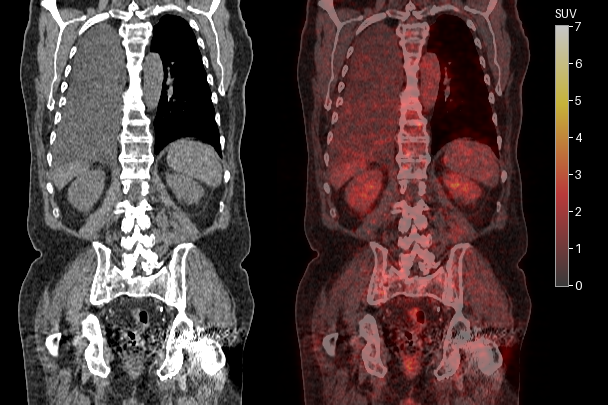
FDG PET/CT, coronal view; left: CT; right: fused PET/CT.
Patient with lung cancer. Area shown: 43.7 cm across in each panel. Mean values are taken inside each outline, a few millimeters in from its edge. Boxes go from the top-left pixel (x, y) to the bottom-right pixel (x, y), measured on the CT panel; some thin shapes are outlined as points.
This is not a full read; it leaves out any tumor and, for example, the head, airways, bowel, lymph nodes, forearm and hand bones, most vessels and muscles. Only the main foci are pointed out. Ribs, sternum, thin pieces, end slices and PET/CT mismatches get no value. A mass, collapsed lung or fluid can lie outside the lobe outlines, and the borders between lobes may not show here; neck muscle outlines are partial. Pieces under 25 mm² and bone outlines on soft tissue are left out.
The plane lies in the back part of the trunk.
Outlined structures:
- Left kidney: (168, 174) to (202, 203); SUVmean about 2.2
- Right kidney: (68, 171) to (104, 209); SUVmean about 1.9
- Liver: (53, 156) to (89, 188) and (96, 150) to (104, 155); SUVmean about 1.6
- Left lower lobe: (150, 34) to (220, 156); SUVmean about 0.5
- Left upper lobe: (153, 15) to (198, 51); SUVmean about 0.3
- Spleen: (166, 139) to (221, 186); SUVmean about 1.4
- Aorta: (143, 52) to (163, 108); SUVmean about 1.6
- Left deep back muscles: (151, 212) to (172, 250) and (136, 0) to (156, 8); SUVmean about 0.7
- Right deep back muscles: (110, 0) to (128, 10) and (108, 231) to (118, 239) and (115, 247) to (121, 252); SUVmean about 0.5
- Left gluteus maximus: (198, 392) to (208, 404)
- Right gluteus maximus: (48, 360) to (67, 400) and (37, 294) to (50, 333); SUVmean about 0.7
- Left gluteus medius: (187, 251) to (231, 329); SUVmean about 1.0
- Right gluteus medius: (47, 246) to (95, 318); SUVmean about 0.8
- Left gluteus minimus: (194, 317) to (202, 323)
- Left psoas: (153, 172) to (165, 196)
- Right psoas: (105, 172) to (118, 211); SUVmean about 0.8
- Left hip bone: outline (179, 244) (191, 244) (192, 246) (188, 249) (183, 261) (183, 288) (185, 289) (183, 312) (186, 318) (192, 322) (192, 329) (195, 332) (199, 330) (195, 337) (199, 344) (195, 350) (182, 351) (182, 363) (176, 374) (160, 380) (156, 371) (166, 357) (170, 330) (179, 312) (176, 306) (169, 303) (170, 289) (172, 288) (170, 284) (170, 261) (175, 247); SUVmean about 1.0
- Right hip bone: (81, 315) to (108, 376); SUVmean about 1.0
- Right ilium: (90, 242) to (108, 305); SUVmean about 1.4
- Sacrum: (107, 266) to (169, 303); SUVmean about 1.4
- Left femur: (200, 339) to (224, 376); SUVmean about 0.8
- Right femur: (45, 332) to (59, 355)
- Left scapula: outline (213, 0) (219, 0) (212, 13) (211, 20) (218, 43) (218, 59) (222, 67) (223, 95) (219, 93) (222, 73) (217, 63) (216, 37) (211, 22) (201, 12) (197, 14) (187, 8) (190, 6) (205, 13) (209, 10); SUVmean about 1.0
- Right scapula: outline (43, 0) (55, 0) (55, 6) (56, 7) (56, 10) (60, 18) (62, 19) (63, 21) (72, 21) (73, 19) (79, 19) (80, 17) (81, 19) (82, 18) (82, 15) (85, 15) (85, 16) (83, 17) (83, 18) (85, 19) (85, 20) (76, 20) (75, 21) (71, 21) (70, 23) (67, 23) (66, 25) (64, 26) (61, 32) (61, 35) (59, 39) (59, 42) (58, 43) (58, 48) (56, 51) (56, 55) (55, 56) (55, 80) (52, 84) (52, 98) (53, 99) (53, 106) (51, 110) (49, 110) (48, 108) (48, 97) (50, 93) (50, 90) (51, 89) (51, 84) (54, 78) (54, 52) (56, 50) (56, 47) (57, 46) (57, 39) (59, 36) (59, 32) (60, 31) (60, 28) (57, 22) (55, 20) (55, 19) (53, 18) (51, 13) (49, 12) (48, 9) (47, 8) (45, 8) (45, 7) (43, 5) (42, 5) (42, 2); SUVmean about 0.8
- Vertebrae (parts of 17 levels): (128, 2) to (137, 10) and (136, 6) to (157, 18) and (109, 9) to (131, 20) and (125, 24) to (147, 42) and (125, 41) to (146, 55) and (126, 54) to (143, 68) and (128, 67) to (139, 80) and (128, 81) to (139, 93) and (125, 94) to (143, 108) and (123, 109) to (148, 121) and (121, 122) to (150, 138) and (119, 139) to (152, 158) and (120, 159) to (152, 177) and (122, 180) to (128, 192) and (142, 182) to (147, 194) and (114, 199) to (150, 230) and (144, 216) to (150, 228) and (121, 219) to (125, 231) and (126, 225) to (149, 248) and (150, 234) to (155, 245) and (120, 238) to (125, 246) and (126, 244) to (153, 263) and (122, 253) to (134, 269) and (142, 253) to (162, 269); SUVmean about 1.4
- Right ribs: outline (102, 13) (107, 13) (108, 16) (103, 20) (94, 21) (88, 25) (79, 35) (82, 26) (89, 19) (92, 19) (96, 15) (101, 15) and (70, 47) to (75, 57) and (65, 66) to (69, 76) and (61, 82) to (66, 91) and (59, 97) to (65, 106) and (54, 112) to (59, 123) and (51, 131) to (55, 143) and (47, 154) to (50, 166) and (47, 184) to (52, 192) and (53, 208) to (57, 215)
- Left ribs: (155, 6) to (180, 14) and (190, 21) to (197, 31) and (147, 22) to (151, 31) and (197, 37) to (203, 48) and (202, 56) to (207, 66) and (206, 75) to (212, 85) and (211, 94) to (216, 102) and (215, 112) to (219, 125) and (220, 137) to (224, 149) and (225, 172) to (228, 181) and (220, 201) to (223, 211)